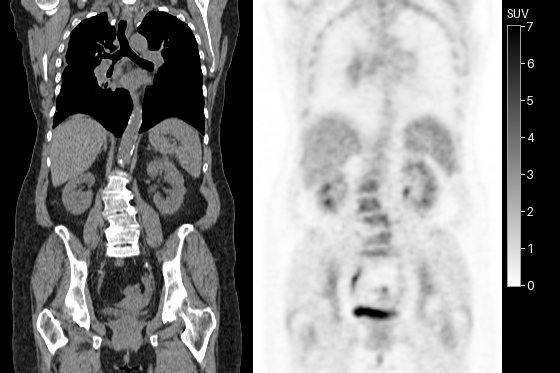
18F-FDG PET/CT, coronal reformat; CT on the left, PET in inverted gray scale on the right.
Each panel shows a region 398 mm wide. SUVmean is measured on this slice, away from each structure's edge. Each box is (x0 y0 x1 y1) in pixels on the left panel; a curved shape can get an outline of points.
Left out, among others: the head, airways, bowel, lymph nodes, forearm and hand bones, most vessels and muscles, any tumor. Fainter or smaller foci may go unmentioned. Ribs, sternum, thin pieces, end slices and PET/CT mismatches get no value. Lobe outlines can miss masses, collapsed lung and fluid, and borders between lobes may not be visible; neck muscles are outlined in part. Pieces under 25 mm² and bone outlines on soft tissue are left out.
The plane lies in the middle of the trunk.
Left adrenal gland: (147 144 150 149). Right adrenal gland: (98 141 106 153). Urinary bladder: (103 307 123 314). The left kidney is at (146 157 185 213), SUVmean about 2.6, above the liver. Right kidney (62 172 94 215): SUVmean about 2.6, above the liver. Liver (50 114 106 186): SUVmean about 2.1. Left lower lobe, (140 67 203 132), SUVmean about 0.6, well below the liver. The right lower lobe is at (53 79 131 136), SUVmean about 0.5, well below the liver. Right middle lobe, (62 69 94 81), SUVmean about 0.6, well below the liver. The left upper lobe is at (138 11 200 80), SUVmean about 0.5, well below the liver. The right upper lobe is at (65 13 114 68), SUVmean about 0.5, well below the liver. Spleen (149 118 200 177): SUVmean about 2.5, above the liver. Left atrium, (118 73 139 87), SUVmean about 1.4, below the liver. Aorta, (118 103 141 162) and (131 34 147 51), SUVmean about 1.7, below the liver. Pulmonary artery, (144 52 163 65) and (99 64 109 72), SUVmean about 1.7, below the liver. The left gluteus medius is at (184 232 216 303), SUVmean about 0.9. The right gluteus medius is at (34 232 61 312), SUVmean about 0.7. Left gluteus minimus, outline 181,266 184,266 186,270 188,280 200,300 200,305 195,305 187,293 180,275, SUVmean about 0.9. Right gluteus minimus outline 64,262 68,264 70,276 66,295 61,305 48,308 60,288: SUVmean about 1.0. Left psoas, (133 186 160 245), SUVmean about 1.0. The left iliopsoas is at (160 240 175 258). The right psoas is at (84 195 103 245), SUVmean about 0.8. Right iliopsoas: (70 236 87 258). Left ilium and acetabulum (162 223 192 323): SUVmean about 2.1. Left inferior pubic (ischiopubic) ramus and ischium at (149 334 156 346). The right ilium and acetabulum are at outline 57,225 66,227 73,256 86,264 83,297 89,317 88,329 81,327 77,321 73,320 71,309 65,303 71,282 71,266 67,247 55,231, SUVmean about 2.0. The right inferior pubic (ischiopubic) ramus and ischium are at (93 336 100 348). Sacrum, (106 244 139 256), SUVmean about 2.8. Left femur (171 298 215 361): SUVmean about 1.3. Right femur (37 309 66 353) and (66 307 71 314): SUVmean about 1.2. Right humerus, (35 0 58 10), SUVmean about 1.0. The left scapula is at outline 195,0 208,0 206,23 213,54 213,70 211,70 212,54 209,48 205,24, SUVmean about 1.8. The right scapula is at (43 54 46 78) and (45 7 56 14). Vertebrae (parts of six levels) (124 0 134 3) and (119 172 125 173) and (103 176 129 194) and (102 195 133 215) and (107 210 138 230) and (105 229 139 245): SUVmean about 2.9. Right ribs at (87 13 95 16) and (72 19 80 25) and (63 32 68 38) and (59 45 62 51) and (56 58 59 66) and (55 73 59 81) and (55 84 59 95) and (49 107 54 115) and (46 131 50 140) and (47 159 49 164). Left ribs: (158 7 167 10) and (177 15 184 20) and (189 22 194 29) and (195 36 200 44) and (199 51 203 59) and (201 66 205 74) and (203 86 205 96) and (204 109 206 117) and (204 133 207 143) and (203 163 206 171).
On PET there is increased uptake at (101 306 140 318), in or next to the urinary bladder (peak over SUV 7, where the scale ends). Increased uptake in or close to the left kidney lies at (151 189 154 192); peak SUV 4.6 in this picture. Increased uptake in or close to the right kidney lies at (71 186 75 190) and (71 199 77 205); highest among them: peak SUV 5.1 in this picture.
Focal uptake in the lower neck, left of the midline, at (151 2 153 5): peak SUV 2.9 in this picture.
Further areas of uptake in the abdomen or pelvis: (99 276 103 284); peak SUV 5.4 in this picture.